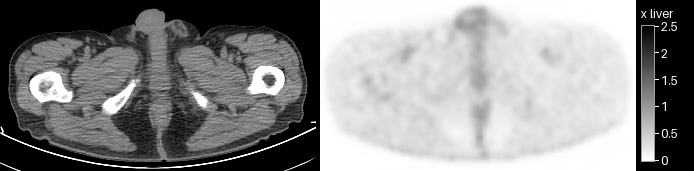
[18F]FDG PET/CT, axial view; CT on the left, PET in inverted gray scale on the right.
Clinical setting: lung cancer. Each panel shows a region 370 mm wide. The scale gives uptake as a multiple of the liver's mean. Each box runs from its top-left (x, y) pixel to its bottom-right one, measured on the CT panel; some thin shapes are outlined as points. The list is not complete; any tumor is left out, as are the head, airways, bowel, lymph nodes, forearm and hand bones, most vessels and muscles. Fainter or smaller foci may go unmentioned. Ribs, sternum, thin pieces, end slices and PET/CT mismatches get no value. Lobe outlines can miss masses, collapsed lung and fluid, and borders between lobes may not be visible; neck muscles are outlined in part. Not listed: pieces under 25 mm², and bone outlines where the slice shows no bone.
The slice passes through the pelvis.
| Structure | Location | Uptake |
|---|---|---|
| left gluteus maximus | (189, 102) to (273, 149) | mean uptake 0.3 times the liver's |
| right gluteus maximus | (45, 107) to (131, 149) | mean uptake 0.3 times the liver's |
| left inferior pubic (ischiopubic) ramus and ischium | (191, 91) to (207, 107) | - |
| right inferior pubic (ischiopubic) ramus and ischium | outline (133, 80) (136, 81) (135, 85) (124, 103) (115, 112) (106, 113) (103, 104) (124, 90) | mean uptake 0.4 times the liver's |
| left femur | (248, 65) to (284, 94) | mean uptake 0.3 times the liver's |
| right femur | (29, 71) to (72, 102) | mean uptake 0.4 times the liver's |